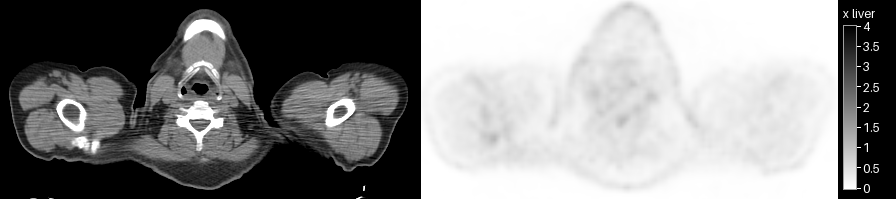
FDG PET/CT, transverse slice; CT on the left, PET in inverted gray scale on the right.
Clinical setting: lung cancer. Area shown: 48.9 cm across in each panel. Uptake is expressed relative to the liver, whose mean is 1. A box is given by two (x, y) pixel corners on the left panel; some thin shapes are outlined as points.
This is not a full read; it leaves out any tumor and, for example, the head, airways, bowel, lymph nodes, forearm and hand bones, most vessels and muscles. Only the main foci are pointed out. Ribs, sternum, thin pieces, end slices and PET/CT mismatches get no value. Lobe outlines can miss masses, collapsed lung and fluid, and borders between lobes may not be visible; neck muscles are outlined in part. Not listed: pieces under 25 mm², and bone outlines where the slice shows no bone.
Level of the middle cervical spine.
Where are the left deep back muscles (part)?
At (207, 136)-(219, 149).
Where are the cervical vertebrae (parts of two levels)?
At (195, 101)-(206, 106) and outline (191, 107) (200, 111) (206, 107) (216, 110) (212, 117) (222, 119) (221, 126) (213, 126) (202, 136) (200, 149) (197, 149) (197, 139) (193, 132) (177, 123) (177, 115) (187, 114) (180, 109).
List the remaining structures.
Right scapula: (73, 137)-(88, 146)
Right humerus: (57, 99)-(85, 132); mean uptake 0.6 times the liver's
Right clavicle: (92, 142)-(97, 149)
Left humerus: (326, 99)-(354, 126); mean uptake 0.4 times the liver's